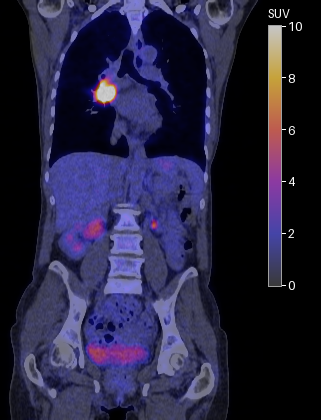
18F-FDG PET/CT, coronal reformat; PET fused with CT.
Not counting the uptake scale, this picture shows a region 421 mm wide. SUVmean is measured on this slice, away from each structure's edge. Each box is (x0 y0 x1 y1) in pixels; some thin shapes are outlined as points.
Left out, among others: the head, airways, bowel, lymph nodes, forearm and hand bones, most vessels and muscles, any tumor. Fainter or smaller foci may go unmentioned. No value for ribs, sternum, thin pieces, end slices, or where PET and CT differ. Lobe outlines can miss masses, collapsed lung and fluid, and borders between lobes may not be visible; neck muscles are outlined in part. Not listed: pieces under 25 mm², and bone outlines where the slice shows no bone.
The plane lies in the middle of the trunk.
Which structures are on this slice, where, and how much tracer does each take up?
Structures:
Left adrenal gland: (148 174 152 190)
Urinary bladder: (86 345 146 365); peak SUV 5.5 in this picture
Right kidney: (59 223 86 260); SUVmean about 2.4
Liver: (51 152 111 231) and (120 157 127 171); SUVmean about 1.8
Left lower lobe: (145 82 205 170); SUVmean about 0.5
Right lower lobe: (49 88 128 164); SUVmean about 0.4
Right middle lobe: (88 90 91 93)
Left upper lobe: (142 11 205 93) and (148 88 166 96); SUVmean about 0.4
Right upper lobe: (57 11 129 89); SUVmean about 0.6
Pancreas: (154 178 176 196); SUVmean about 1.6
Spleen: (171 157 201 192); SUVmean about 1.7
Stomach: (148 157 178 179); SUVmean about 2.2
Myocardium: (146 116 161 132)
Left atrium: (115 92 152 123); SUVmean about 1.3
Right atrium: (115 120 122 128)
Aorta: (129 146 145 203) and (141 47 156 61); SUVmean about 1.6
Inferior vena cava: (108 156 122 201) and (109 122 125 145); SUVmean about 1.4
Pulmonary artery: (101 77 130 91) and (141 67 159 80) and (164 81 167 87); SUVmean about 1.5
Left gluteus maximus: (212 337 213 344)
Left gluteus medius: (178 279 213 359); SUVmean about 0.6
Right gluteus medius: (24 272 61 353); SUVmean about 0.6
Left gluteus minimus: outline 179,324 189,337 192,346 194,347 196,354 195,357 191,355 181,336; SUVmean about 0.7
Right gluteus minimus: outline 62,311 65,311 65,318 62,325 56,336 51,339 49,346 45,346 45,341 52,326 57,323
Left iliopsoas: (143 232 177 295); SUVmean about 0.8
Right iliopsoas: (68 232 108 297); SUVmean about 0.9
Left ilium and acetabulum: outline 192,266 196,270 196,275 189,278 178,289 173,309 175,327 187,353 186,355 181,353 178,357 173,358 172,363 175,368 172,374 158,372 157,364 160,345 162,344 162,324 160,323 157,309 159,304 166,302 174,293 179,284 179,279; SUVmean about 1.1
Left inferior pubic (ischiopubic) ramus: (141 382 147 395)
Right ilium and acetabulum: outline 52,261 59,262 63,266 68,277 70,290 74,296 84,302 84,314 79,324 83,366 77,363 73,365 75,358 75,361 78,361 78,356 74,350 71,350 65,344 56,344 54,342 69,314 70,304 66,285 61,277 55,271 48,269; SUVmean about 1.1
Right inferior pubic (ischiopubic) ramus: (94 381 98 393)
Sacrum: (106 277 140 291); SUVmean about 1.7
Left clavicle: (176 6 183 12)
Right clavicle: (89 6 95 10)
Left femur: (184 362 213 398) and (170 352 184 370); SUVmean about 0.4
Right femur: (50 343 73 366) and (24 354 43 385) and (48 388 55 398); SUVmean about 0.5
Left humerus: (205 0 232 23); SUVmean about 0.4
Right humerus: (38 0 63 16); SUVmean about 0.5
Left scapula: (194 4 199 14) and (209 21 219 27)
Right scapula: (67 0 72 6)
Vertebrae (parts of six levels): (123 0 145 12) and (127 11 141 23) and (132 24 137 31) and (115 210 138 230) and (110 234 142 254) and (108 257 143 276); SUVmean about 1.8
Right ribs: outline 109,0 119,1 106,6 102,12 92,20 93,15 and (120 7 122 14) and (71 32 76 42) and (59 54 63 63) and (54 73 58 81) and (51 90 55 98) and (51 107 53 115) and (50 126 53 136) and (46 148 50 160) and (45 172 47 181) and (50 197 53 203)
Left ribs: outline 150,0 162,0 164,5 171,11 171,14 168,14 167,12 165,12 163,8 160,8 154,3 151,3 and (144 9 146 14) and (191 30 196 38) and (203 49 206 57) and (206 71 208 78) and (206 88 208 96) and (206 107 208 117) and (206 124 208 134) and (204 146 206 156) and (204 172 206 183) and (200 199 203 207)
Focal uptake in the chest, right of the midline, next to the right lower lobe and the right upper lobe, at (90 75 117 106): peak over SUV 10, where the scale ends.
Further areas of uptake in the abdomen or pelvis: (87 219 100 235) and (151 219 156 228); highest among them: peak SUV 6.3 in this picture.